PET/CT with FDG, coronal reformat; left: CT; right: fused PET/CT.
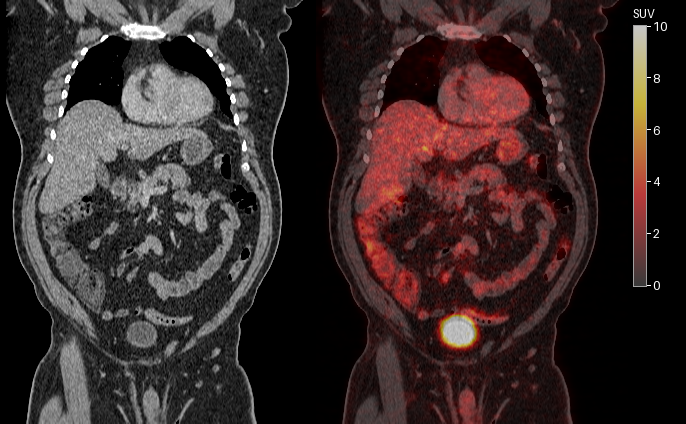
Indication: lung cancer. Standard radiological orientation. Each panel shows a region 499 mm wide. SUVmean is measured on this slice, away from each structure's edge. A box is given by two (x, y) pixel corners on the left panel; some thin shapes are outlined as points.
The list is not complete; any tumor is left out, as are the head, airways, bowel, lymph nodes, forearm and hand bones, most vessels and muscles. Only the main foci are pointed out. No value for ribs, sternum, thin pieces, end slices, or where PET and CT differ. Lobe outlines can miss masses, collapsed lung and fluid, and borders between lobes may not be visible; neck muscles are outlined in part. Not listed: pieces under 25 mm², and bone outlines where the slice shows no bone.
The plane lies in the middle of the trunk.
Anatomy and uptake:
- Urinary bladder: (127, 323)-(155, 346); peak over SUV 10, where the scale ends
- Gallbladder: (94, 163)-(107, 183); SUVmean about 1.6
- Liver: outline (86, 99) (95, 99) (114, 109) (119, 114) (122, 124) (129, 124) (136, 128) (195, 129) (198, 132) (177, 142) (169, 143) (145, 160) (131, 160) (127, 157) (129, 144) (122, 143) (120, 147) (116, 148) (117, 155) (111, 162) (104, 162) (99, 157) (96, 159) (95, 168) (93, 169) (95, 185) (89, 192) (82, 194) (55, 211) (42, 213) (38, 207) (38, 201) (54, 162) (57, 128) (62, 123) (65, 113) (73, 105); SUVmean about 2.7 away from the focus
- Right lower lobe: (66, 105)-(71, 110)
- Right middle lobe: (68, 73)-(121, 104); SUVmean about 0.4
- Left upper lobe: outline (176, 38) (189, 39) (191, 43) (203, 49) (217, 66) (218, 72) (225, 83) (225, 93) (229, 98) (229, 113) (231, 117) (221, 110) (219, 99) (201, 78) (182, 68) (173, 67) (160, 52) (159, 47) (162, 43) (170, 43); SUVmean about 0.6
- Right upper lobe: (76, 38)-(129, 74); SUVmean about 0.7
- Pancreas: outline (168, 163) (178, 165) (189, 178) (189, 183) (184, 187) (171, 187) (170, 179) (168, 181) (158, 179) (154, 187) (143, 185) (139, 202) (127, 207) (131, 184) (137, 184) (150, 176) (159, 165) (167, 165); SUVmean about 2.1
- Stomach: (180, 133)-(212, 166); SUVmean about 2.8; in or next to it: peak SUV 4.7 in this picture
- Myocardium: (161, 75)-(213, 123); SUVmean about 2.8
- Right atrium: (120, 77)-(147, 123); SUVmean about 1.7
- Left ventricle: (176, 81)-(208, 115); SUVmean about 2.4
- Right ventricle: (146, 66)-(176, 125); SUVmean about 2.1
- Portal and splenic vein: (143, 186)-(166, 194) and (121, 144)-(128, 151); SUVmean about 1.4
- Sternum: (129, 23)-(164, 38)
- Right ribs: (101, 36)-(107, 42) and (80, 49)-(86, 55) and (72, 60)-(76, 68) and (65, 75)-(69, 82) and (62, 90)-(67, 98) and (59, 107)-(62, 117) and (51, 131)-(54, 140) and (48, 156)-(52, 162)
- Left ribs: (188, 36)-(193, 42) and (206, 49)-(211, 55) and (218, 64)-(223, 70) and (225, 79)-(229, 85) and (230, 96)-(234, 102) and (233, 114)-(238, 125) and (242, 143)-(245, 151) and (243, 163)-(248, 170)
On PET there is increased uptake at (122, 313)-(160, 348), in or next to the urinary bladder (peak over SUV 10, where the scale ends).
There is a focus of increased uptake in the liver (peak SUV 5.0 in this picture), at (66, 186)-(84, 202).
There is also increased uptake at (50, 240)-(59, 250), (48, 229)-(51, 232) and (46, 223)-(47, 226) (brightest of these: peak SUV 5.4 in this picture), outside the named organs.